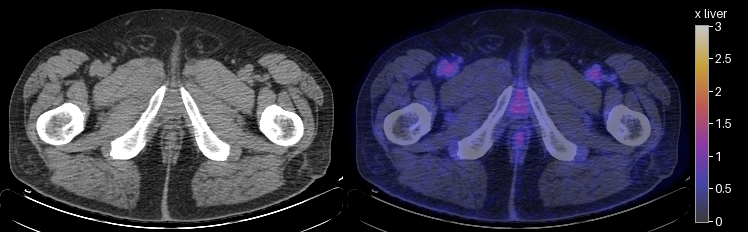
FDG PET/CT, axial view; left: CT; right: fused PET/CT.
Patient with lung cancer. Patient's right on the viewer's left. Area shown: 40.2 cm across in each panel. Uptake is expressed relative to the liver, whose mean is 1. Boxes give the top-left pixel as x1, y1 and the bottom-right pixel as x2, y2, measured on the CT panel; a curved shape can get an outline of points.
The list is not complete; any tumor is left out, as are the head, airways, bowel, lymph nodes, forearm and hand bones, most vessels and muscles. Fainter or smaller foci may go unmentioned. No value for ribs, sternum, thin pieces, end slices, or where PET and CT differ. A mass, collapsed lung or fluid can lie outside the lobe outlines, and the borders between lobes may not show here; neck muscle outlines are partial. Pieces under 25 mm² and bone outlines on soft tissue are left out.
Pelvis.
The left gluteus maximus is at x1=194 y1=156 x2=284 y2=204, mean uptake 0.2 times the liver's. The right gluteus maximus is at x1=44 y1=150 x2=138 y2=205, mean uptake 0.3 times the liver's. Left iliopsoas, x1=260 y1=88 x2=274 y2=106, mean uptake 0.3 times the liver's. The right iliopsoas is at x1=68 y1=81 x2=86 y2=104, mean uptake 0.3 times the liver's. Left inferior pubic (ischiopubic) ramus and ischium, outline 180,88 190,96 211,132 228,146 224,160 210,159 201,151, mean uptake 0.3 times the liver's. Right inferior pubic (ischiopubic) ramus and ischium outline 161,87 164,87 164,92 152,120 146,127 142,147 130,158 114,158 111,155 112,142 135,126 149,106 151,98: mean uptake 0.2 times the liver's. Left femur, x1=260 y1=105 x2=303 y2=146, mean uptake 0.2 times the liver's. The right femur is at x1=36 y1=103 x2=84 y2=145, mean uptake 0.3 times the liver's.